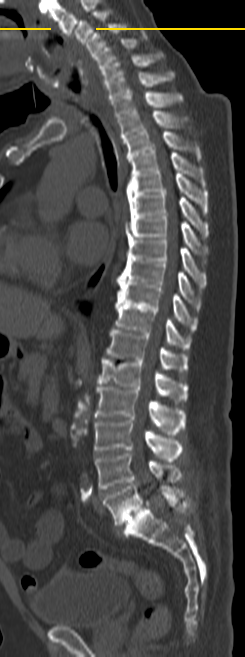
The yellow line on this side view shows where the following axial slice lies.
Level: C3.
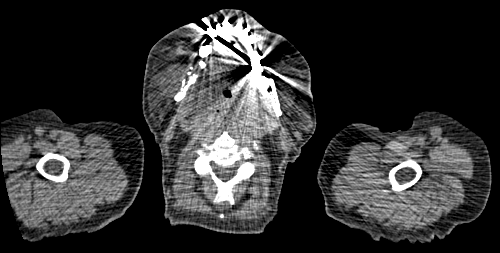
Transverse CT slice, soft-tissue window.
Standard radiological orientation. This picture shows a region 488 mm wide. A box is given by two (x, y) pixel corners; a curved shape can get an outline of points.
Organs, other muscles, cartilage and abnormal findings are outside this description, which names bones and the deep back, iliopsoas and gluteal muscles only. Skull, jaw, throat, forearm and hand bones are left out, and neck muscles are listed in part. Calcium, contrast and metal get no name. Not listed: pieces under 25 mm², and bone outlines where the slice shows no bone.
Labeled structures:
Part of C2: (215, 132)-(234, 145)
C3 vertebra: (195, 143)-(251, 173)
Part of C4: outline (246, 163) (253, 166) (253, 173) (231, 186) (233, 204) (227, 199) (217, 202) (215, 197) (218, 186) (212, 172) (218, 180) (225, 183) and (206, 165)-(210, 170)
Left humerus: (389, 160)-(421, 191)
Right humerus: (37, 153)-(69, 182)